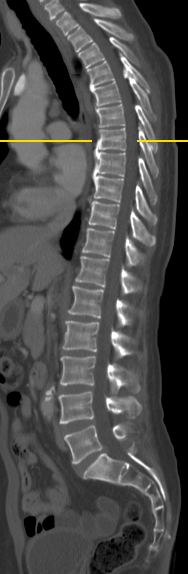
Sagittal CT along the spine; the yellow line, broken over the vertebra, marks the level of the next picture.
The line runs through the body of T7.
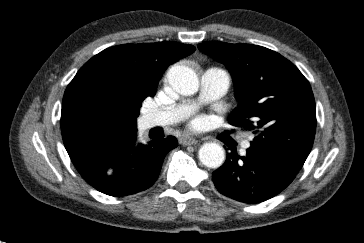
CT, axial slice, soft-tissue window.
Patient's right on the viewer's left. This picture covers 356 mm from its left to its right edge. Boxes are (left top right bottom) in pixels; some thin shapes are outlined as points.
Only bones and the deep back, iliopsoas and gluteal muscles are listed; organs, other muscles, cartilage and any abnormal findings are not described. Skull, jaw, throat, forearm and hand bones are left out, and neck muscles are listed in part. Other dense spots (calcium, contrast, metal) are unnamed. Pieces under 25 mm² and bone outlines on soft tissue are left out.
Part of T6: (177 203 185 210). T7 vertebra at (168 151 200 186) and (152 189 210 203). Left 3rd rib: (251 40 277 50). Left 4th rib at (295 63 313 82). The left 5th rib is at (317 103 324 127). The left 6th rib is at (300 149 316 181). The left 7th rib is at (245 197 281 213). Right 3rd rib: (94 43 113 54). Right 4th rib at (61 69 76 85). Right 5th rib at (52 101 60 124). The right 6th rib is at (58 143 74 176). Right 7th rib at (92 191 120 202). The sternum is at (178 31 204 41). Left scapula at (315 148 337 177). Right scapula at (32 133 61 179). Left deep back muscles at (186 202 227 219). Right deep back muscles at (134 198 176 217).